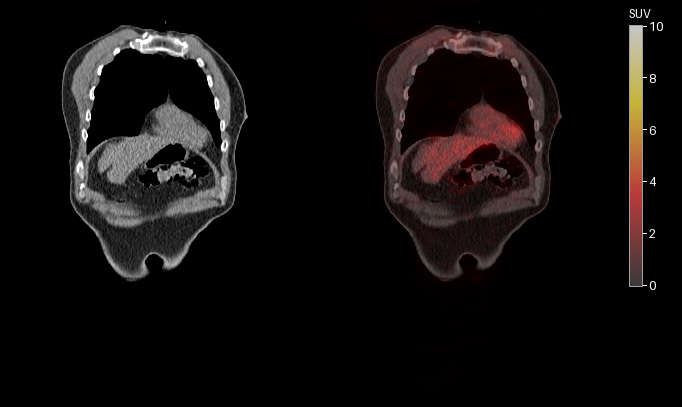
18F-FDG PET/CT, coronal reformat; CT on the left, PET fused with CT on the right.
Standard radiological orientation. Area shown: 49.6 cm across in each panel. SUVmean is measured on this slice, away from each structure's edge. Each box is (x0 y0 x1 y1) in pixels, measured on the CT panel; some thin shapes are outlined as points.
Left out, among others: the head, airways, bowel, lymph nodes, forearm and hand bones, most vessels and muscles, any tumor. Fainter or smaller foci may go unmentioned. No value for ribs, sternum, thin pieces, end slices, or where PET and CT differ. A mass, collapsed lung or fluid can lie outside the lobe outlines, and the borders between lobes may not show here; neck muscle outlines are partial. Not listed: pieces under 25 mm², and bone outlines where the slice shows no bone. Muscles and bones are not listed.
The plane lies in the front part of the trunk.
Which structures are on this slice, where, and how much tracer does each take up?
| Structure | Location | Uptake |
|---|---|---|
| liver | (98 137 170 183) | SUVmean 2.0 |
| right middle lobe | (87 96 163 151) | SUVmean 0.2 |
| left upper lobe | (165 56 219 143) | SUVmean 0.3 |
| right upper lobe | (95 51 166 100) | SUVmean 0.2 |
| stomach | (143 143 187 168) | SUVmean 0.8 |
| right ventricle | (156 105 203 143) | SUVmean 1.9 |